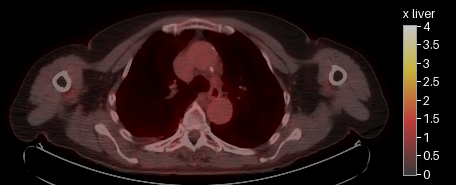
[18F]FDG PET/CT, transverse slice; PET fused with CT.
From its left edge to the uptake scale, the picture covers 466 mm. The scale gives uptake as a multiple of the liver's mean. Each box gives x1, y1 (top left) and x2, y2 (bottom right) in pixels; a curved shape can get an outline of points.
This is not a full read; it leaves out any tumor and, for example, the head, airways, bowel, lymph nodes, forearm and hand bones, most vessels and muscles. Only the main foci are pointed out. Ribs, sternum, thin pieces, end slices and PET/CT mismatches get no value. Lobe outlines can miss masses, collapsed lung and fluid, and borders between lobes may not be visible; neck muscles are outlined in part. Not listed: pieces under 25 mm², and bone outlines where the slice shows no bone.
The slice passes through the chest.
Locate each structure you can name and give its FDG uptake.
[{"structure": "left lower lobe", "location": "x1=210 y1=116 x2=273 y2=147", "uptake": "mean uptake 0.3 times the liver's"}, {"structure": "right lower lobe", "location": "x1=164 y1=125 x2=176 y2=135"}, {"structure": "left upper lobe", "location": "x1=205 y1=31 x2=282 y2=130", "uptake": "mean uptake 0.2 times the liver's"}, {"structure": "right upper lobe", "location": "x1=117 y1=31 x2=195 y2=137", "uptake": "mean uptake 0.3 times the liver's"}, {"structure": "aorta", "location": "x1=188 y1=42 x2=217 y2=70 and x1=206 y1=98 x2=232 y2=124", "uptake": "mean uptake 0.8 times the liver's"}, {"structure": "left deep back muscles", "location": "x1=198 y1=147 x2=222 y2=162", "uptake": "mean uptake 0.4 times the liver's"}, {"structure": "right deep back muscles", "location": "x1=168 y1=147 x2=190 y2=161", "uptake": "mean uptake 0.4 times the liver's"}, {"structure": "left humerus", "location": "x1=329 y1=65 x2=346 y2=84", "uptake": "mean uptake 0.2 times the liver's"}, {"structure": "right humerus", "location": "x1=53 y1=71 x2=70 y2=90", "uptake": "mean uptake 0.2 times the liver's"}, {"structure": "left scapula", "location": "x1=261 y1=128 x2=300 y2=161"}, {"structure": "right scapula", "location": "outline 99,123 105,126 119,150 125,156 135,158 135,162 124,158 118,152 113,140 109,136 97,131 96,125"}, {"structure": "sternum", "location": "x1=174 y1=18 x2=221 y2=31"}, {"structure": "vertebrae (parts of two levels)", "location": "x1=183 y1=104 x2=206 y2=129 and outline 187,130 186,136 192,145 196,144 202,132 208,140 221,149 217,151 205,144 191,148 183,144 167,151 166,148 178,142"}, {"structure": "right ribs", "location": "x1=122 y1=61 x2=130 y2=77 and x1=109 y1=95 x2=115 y2=105 and x1=111 y1=112 x2=117 y2=122 and outline 179,127 181,128 181,134 162,150 157,151 145,148 148,145 170,138 176,133 and x1=120 y1=130 x2=131 y2=141"}, {"structure": "left ribs", "location": "x1=263 y1=53 x2=272 y2=71 and x1=284 y1=92 x2=289 y2=104 and x1=282 y1=114 x2=288 y2=125 and outline 207,126 211,133 223,142 253,152 243,154 224,149 206,134 205,128 and x1=269 y1=133 x2=278 y2=143"}]